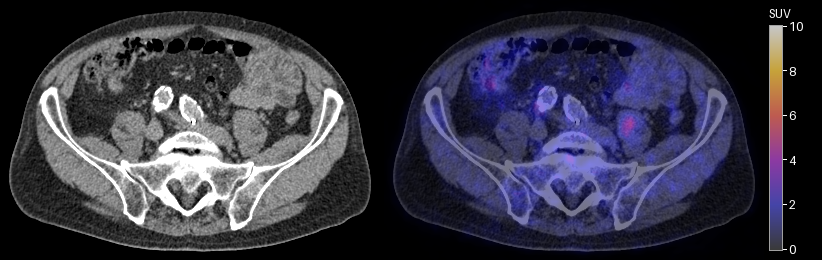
PET/CT with FDG, axial view; CT on the left, PET fused with CT on the right.
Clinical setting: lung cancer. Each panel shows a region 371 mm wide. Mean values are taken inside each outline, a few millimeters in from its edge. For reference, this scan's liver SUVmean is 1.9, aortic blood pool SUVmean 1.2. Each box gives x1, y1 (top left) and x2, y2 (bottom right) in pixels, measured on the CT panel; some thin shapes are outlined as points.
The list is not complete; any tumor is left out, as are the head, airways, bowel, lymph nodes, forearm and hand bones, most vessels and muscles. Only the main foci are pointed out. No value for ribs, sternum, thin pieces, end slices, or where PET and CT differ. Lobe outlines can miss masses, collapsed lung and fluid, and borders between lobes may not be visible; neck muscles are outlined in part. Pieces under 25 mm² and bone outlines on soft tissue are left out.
Pelvic level.
Left iliac artery x1=179 y1=96 x2=206 y2=123: SUVmean 1.7, similar to the liver. Right common iliac artery x1=153 y1=87 x2=172 y2=111: SUVmean 1.8, similar to the liver. The left iliac vein is at outline 173,113 192,124 203,121 221,127 229,133 232,143 218,144 195,129 184,128 172,117, SUVmean 1.5, below the liver. The right common iliac vein is at x1=145 y1=121 x2=161 y2=140, SUVmean 0.9, below the liver. Left deep back muscles x1=193 y1=209 x2=224 y2=234: SUVmean 0.7. Right deep back muscles x1=149 y1=207 x2=181 y2=234: SUVmean 0.7. The left gluteus maximus is at x1=255 y1=204 x2=303 y2=224, SUVmean 0.5. The right gluteus maximus is at x1=82 y1=202 x2=121 y2=221. Left gluteus medius outline 339,119 346,124 345,146 326,174 309,191 275,208 264,208 262,199 270,187 284,173 320,149: SUVmean 1.2. Right gluteus medius outline 38,121 46,124 68,152 114,187 117,203 104,203 62,180 53,171 39,141: SUVmean 0.9. Left iliopsoas, x1=232 y1=105 x2=320 y2=163, SUVmean 1.8. Right iliopsoas x1=81 y1=113 x2=144 y2=160: SUVmean 0.8. Left ilium, outline 327,87 341,98 334,124 320,143 269,182 258,198 251,218 240,228 232,229 229,207 236,190 250,177 253,167 280,164 312,140, SUVmean 1.0. Right ilium, outline 50,87 57,89 64,126 81,148 105,161 115,164 124,161 124,171 137,182 135,184 146,199 148,209 144,212 143,223 138,224 125,214 121,195 113,182 62,140 48,123 42,112 41,96, SUVmean 1.3. The sacrum is at x1=124 y1=153 x2=252 y2=215, SUVmean 1.5. Vertebra x1=159 y1=132 x2=215 y2=151: SUVmean 1.8.